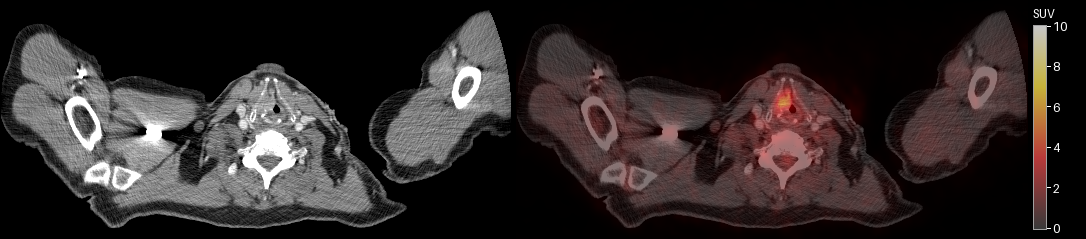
PET/CT with FDG, axial view; left: CT; right: fused PET/CT.
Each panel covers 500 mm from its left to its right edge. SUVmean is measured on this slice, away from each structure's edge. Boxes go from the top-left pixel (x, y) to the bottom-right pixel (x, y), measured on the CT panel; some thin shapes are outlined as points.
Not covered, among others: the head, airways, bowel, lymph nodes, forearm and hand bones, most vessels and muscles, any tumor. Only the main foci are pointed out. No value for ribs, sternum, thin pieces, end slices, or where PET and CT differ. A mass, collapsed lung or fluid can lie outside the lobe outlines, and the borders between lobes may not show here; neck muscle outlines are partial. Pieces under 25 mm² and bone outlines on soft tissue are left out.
Lower neck.
Left paraspinal muscles (part) (272, 172) to (302, 200): mean SUV 0.9. The right paraspinal muscles (part) are at (231, 170) to (259, 198), mean SUV 0.8. Right clavicle (112, 167) to (143, 189): mean SUV 0.7. Left humerus, (452, 66) to (480, 110), mean SUV 0.8. Right humerus (66, 96) to (102, 152): mean SUV 0.9. Right scapula, (84, 162) to (112, 185), mean SUV 0.6. Vertebrae (parts of three levels), (263, 132) to (282, 137) and outline (255, 136) (275, 141) (287, 139) (287, 145) (296, 152) (303, 147) (307, 152) (293, 165) (280, 169) (268, 182) (268, 188) (264, 188) (261, 173) (253, 166) (244, 165) (243, 155) (237, 152) (240, 148) (250, 147) and (229, 164) to (234, 172), mean SUV 1.4.
Focal uptake in the lower neck, near the midline, in front of the spine, at (260, 90) to (276, 111): SUV up to 5.5 here.